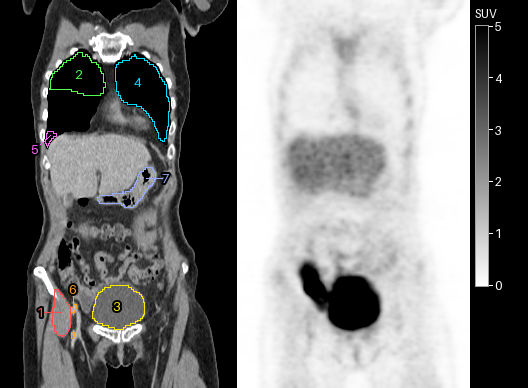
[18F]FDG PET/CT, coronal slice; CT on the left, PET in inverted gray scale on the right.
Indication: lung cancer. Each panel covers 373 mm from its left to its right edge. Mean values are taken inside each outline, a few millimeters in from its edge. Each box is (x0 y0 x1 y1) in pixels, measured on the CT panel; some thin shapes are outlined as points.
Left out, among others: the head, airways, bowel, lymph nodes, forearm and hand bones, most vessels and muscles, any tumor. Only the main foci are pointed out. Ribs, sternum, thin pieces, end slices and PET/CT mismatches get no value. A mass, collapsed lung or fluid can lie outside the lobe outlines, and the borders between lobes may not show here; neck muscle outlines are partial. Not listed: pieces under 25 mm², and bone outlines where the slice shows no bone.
The plane lies in the front part of the trunk.
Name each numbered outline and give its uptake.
1: right iliopsoas, SUVmean 0.9
2: right upper lobe, SUVmean 0.3, well below the liver
3: urinary bladder, peak above SUV 5, the top of the scale
4: left upper lobe, SUVmean 0.4, well below the liver
5: right lower lobe
6: right iliac or femoral artery
7: stomach, SUVmean 1.2, below the liver
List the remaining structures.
Gallbladder: (66 195 72 205)
Liver: (48 135 149 198); SUVmean 2.4
Right middle lobe: (47 90 98 134); SUVmean 0.4, well below the liver
Myocardium: (138 116 147 125)
Right ventricle: (110 101 139 126)
Right external iliac or femoral vein: (76 311 80 333)
Right gluteus minimus: (40 283 44 291)
Left iliopsoas: (177 291 180 299)
Left pubic bone: (121 324 140 342); SUVmean 1.9
Left ilium: (182 264 186 271)
Right pubic bone: (94 324 119 342); SUVmean 1.9
Right ilium: outline 37,266 44,268 45,275 51,285 53,293 48,291 45,281 35,275 34,270; SUVmean 1.1
Sternum: (95 32 126 63)
Right ribs: (71 49 77 53) and (57 62 61 66) and (46 71 51 80) and (43 88 47 96) and (42 111 47 121) and (40 131 44 141) and (43 156 49 168)
Left ribs: (141 52 150 57) and (156 64 162 72) and (165 79 170 89) and (170 97 174 110) and (168 124 174 136) and (167 146 173 156)
Increased uptake in or close to the urinary bladder lies at (71 276 142 329); peak above SUV 5, the top of the scale.
There is also increased uptake at (63 262 81 293) (peak above SUV 5, the top of the scale).